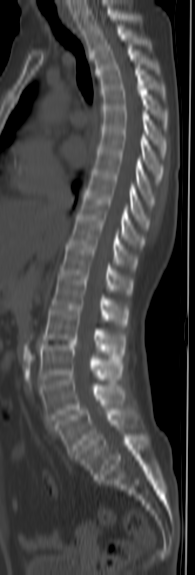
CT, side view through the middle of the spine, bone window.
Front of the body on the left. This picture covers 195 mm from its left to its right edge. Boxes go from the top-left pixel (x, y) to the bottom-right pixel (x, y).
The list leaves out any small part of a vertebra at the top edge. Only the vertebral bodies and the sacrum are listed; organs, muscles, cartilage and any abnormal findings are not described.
Vertebral bodies, top to bottom:
C7: (69, 0) to (87, 15) (cut by the top edge)
T1: (78, 15) to (96, 30)
T2: (87, 33) to (105, 50)
T3: (94, 50) to (114, 69)
T4: (100, 70) to (121, 89)
T5: (103, 90) to (125, 109)
T6: (103, 110) to (126, 129)
T7: (100, 130) to (125, 151)
T8: (94, 150) to (121, 174)
T9: (88, 175) to (114, 199)
T10: (79, 200) to (109, 220)
T11: (70, 225) to (100, 249)
T12: (61, 250) to (91, 275)
L1: (54, 280) to (86, 309)
L2: (45, 315) to (78, 341)
L3: (40, 345) to (74, 375)
L4: (40, 380) to (78, 416)
L5: (58, 410) to (94, 449)
Sacrum and coccyx: (78, 435) to (171, 559)